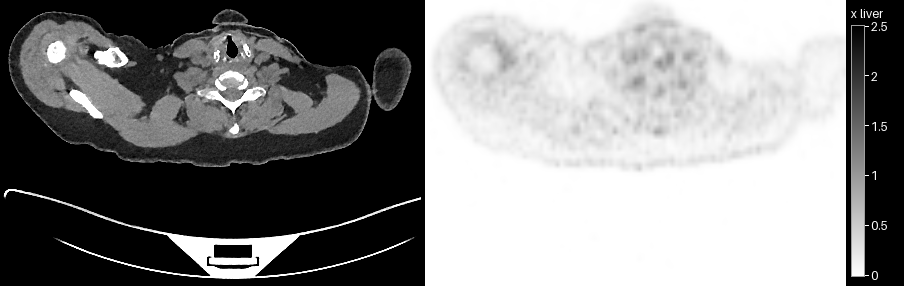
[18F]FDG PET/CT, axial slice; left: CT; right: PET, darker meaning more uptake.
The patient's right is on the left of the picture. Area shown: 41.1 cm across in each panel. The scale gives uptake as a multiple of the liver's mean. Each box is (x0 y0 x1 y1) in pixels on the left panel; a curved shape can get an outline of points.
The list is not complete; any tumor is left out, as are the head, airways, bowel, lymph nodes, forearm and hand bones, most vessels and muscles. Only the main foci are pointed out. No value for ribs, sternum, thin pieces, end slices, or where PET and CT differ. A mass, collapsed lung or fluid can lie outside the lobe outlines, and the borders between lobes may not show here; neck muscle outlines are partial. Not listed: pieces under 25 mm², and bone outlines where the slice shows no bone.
Level of the lower cervical spine.
Left deep back muscles (part) (241 102 273 128): mean uptake 0.4 times the liver's. Right deep back muscles (part), (194 104 225 129), mean uptake 0.3 times the liver's. Right clavicle: (97 47 131 66). The right humerus is at (43 32 74 68), mean uptake 0.2 times the liver's. Right scapula at outline 72,90 82,92 105,120 95,119 85,106 73,99 70,94. Cervical vertebrae (parts of two levels) at (220 72 244 80) and outline 217,79 227,87 217,92 229,102 237,101 245,94 247,87 237,87 245,79 248,88 262,87 265,90 264,95 245,100 234,110 239,129 236,134 229,132 231,110 220,101 197,95 197,90 203,88 211,92 216,90.